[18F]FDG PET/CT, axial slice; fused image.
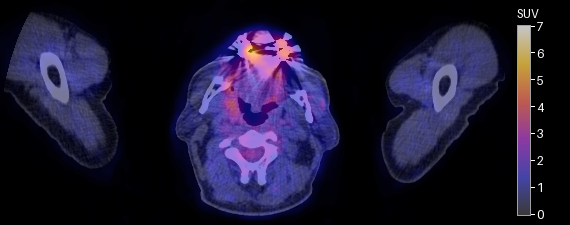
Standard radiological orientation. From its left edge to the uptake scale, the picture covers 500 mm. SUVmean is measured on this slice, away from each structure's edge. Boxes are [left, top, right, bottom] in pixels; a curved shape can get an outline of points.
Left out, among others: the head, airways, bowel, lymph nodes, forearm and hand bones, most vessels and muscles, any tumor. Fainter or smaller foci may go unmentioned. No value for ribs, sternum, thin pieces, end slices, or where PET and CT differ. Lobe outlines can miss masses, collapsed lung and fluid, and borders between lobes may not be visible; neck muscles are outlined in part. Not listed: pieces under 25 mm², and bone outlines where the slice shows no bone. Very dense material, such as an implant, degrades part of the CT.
Level of the upper cervical spine.
[{"structure": "left humerus", "location": "[432, 63, 456, 112]", "uptake": "SUVmean about 0.6"}, {"structure": "right humerus", "location": "[40, 52, 68, 103]", "uptake": "SUVmean about 0.6"}, {"structure": "cervical vertebra", "location": "[228, 130, 276, 183] and [220, 138, 231, 146]", "uptake": "SUVmean about 2.1"}]
A focus of increased uptake lies at the level of the upper neck, over 4 cm in front of the spine, near the midline, at [243, 43, 265, 66]; peak SUV 5.5 in this picture. There is a focus of increased uptake at the level of the upper neck, over 4 cm in front of the spine, left of the midline (peak SUV 4.3 in this picture), at [276, 38, 293, 59]. Focal uptake at the level of the upper neck, over 4 cm in front of the spine, at [265, 65, 281, 79]: peak SUV 3.8 in this picture. There is a focus of increased uptake at the level of the upper neck, right of the midline, in front of the spine (peak SUV 3.8 in this picture), at [226, 99, 236, 113]. A focus of increased uptake lies at the level of the upper neck, over 4 cm in front of the spine, at [225, 75, 234, 93]; peak SUV 3.6 in this picture.